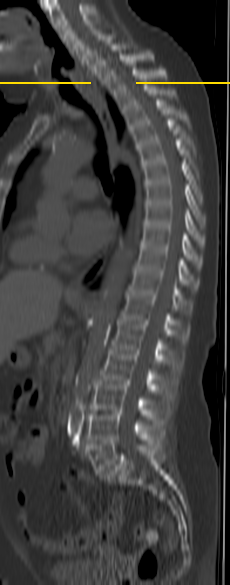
Sagittal CT along the spine; the yellow line, broken over the vertebra, marks the level of the next picture.
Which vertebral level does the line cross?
Level: T1.
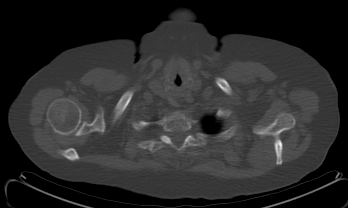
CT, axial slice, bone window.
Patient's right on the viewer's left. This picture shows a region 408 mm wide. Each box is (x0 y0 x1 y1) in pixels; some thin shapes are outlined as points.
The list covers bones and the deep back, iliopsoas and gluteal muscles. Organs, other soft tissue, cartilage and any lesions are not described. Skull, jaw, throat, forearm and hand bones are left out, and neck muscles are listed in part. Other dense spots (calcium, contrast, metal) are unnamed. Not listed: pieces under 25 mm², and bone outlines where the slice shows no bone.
Anatomy:
T1: (163 117 190 131) and (161 137 173 146) and (177 142 186 151)
Part of T2: (185 136 204 146) and (149 141 162 152)
Left rib 1: (217 108 229 117)
Left rib 2: (194 127 234 142)
Right rib 1: (132 121 148 130)
Right rib 2: (138 140 158 148)
Left clavicle: (217 78 232 95)
Right clavicle: (112 92 131 123)
Left humerus: (281 111 292 114)
Right humerus: (47 98 82 135)
Left scapula: outline 279,113 292,115 295,119 293,127 279,135 283,148 281,163 276,162 273,138 253,131 254,126 270,123
Right scapula: (74 111 105 135) and (58 147 78 159)
Left paraspinal muscles: (183 147 207 165)
Right paraspinal muscles: (154 146 173 164)